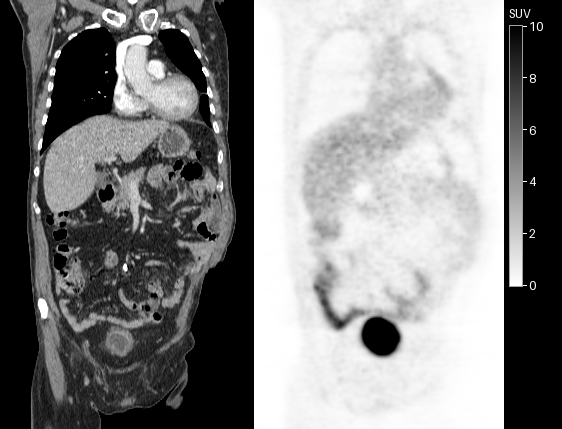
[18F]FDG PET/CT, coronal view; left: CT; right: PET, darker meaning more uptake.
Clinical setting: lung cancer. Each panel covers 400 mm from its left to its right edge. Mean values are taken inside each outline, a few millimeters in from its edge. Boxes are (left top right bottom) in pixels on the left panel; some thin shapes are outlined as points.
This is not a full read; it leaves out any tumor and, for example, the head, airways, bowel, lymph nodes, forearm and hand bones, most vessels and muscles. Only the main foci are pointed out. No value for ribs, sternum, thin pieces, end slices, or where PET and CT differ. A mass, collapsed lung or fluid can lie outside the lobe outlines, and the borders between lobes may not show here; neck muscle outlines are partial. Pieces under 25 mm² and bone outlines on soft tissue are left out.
The plane lies in the middle of the trunk.
Bladder, (105 328 132 355), peak above the display maximum of SUV 10. Gallbladder at (96 172 104 184). The liver is at (43 116 169 211), mean SUV 2.6. The lower lobe of the right lung is at outline 81,114 94,115 90,115 75,125 68,126 62,130 41,151 46,127 54,126 63,120 73,116 80,116, mean SUV 0.4, well below the liver. Middle lobe of the right lung (46 82 114 126): mean SUV 0.4, well below the liver. Upper lobe of the left lung (158 30 206 91) and (199 96 209 125): mean SUV 0.5, well below the liver. Upper lobe of the right lung (54 28 116 91): mean SUV 0.4, well below the liver. Pancreas, outline 142,167 145,169 142,181 137,184 134,181 130,181 128,184 130,192 127,207 124,209 120,207 119,214 116,214 117,208 115,205 110,211 107,211 105,206 114,198 115,189 119,182 129,172 134,172, mean SUV 1.5, below the liver. Stomach with its contents, (157 126 189 156), mean SUV 0.8, well below the liver. Heart muscle, outline 168,75 184,75 194,82 197,88 197,108 186,119 179,119 178,121 163,119 149,111 146,99 153,101 161,111 168,114 183,114 191,108 193,104 192,90 184,81 172,81 162,89 156,85 157,79, mean SUV 1.9, below the liver. Right atrium, (112 84 144 117), mean SUV 2.3, similar to the liver. The left ventricle is at (146 81 192 113), mean SUV 2.4, similar to the liver. Aorta (124 45 150 95): mean SUV 2.0, below the liver. Portal or splenic vein at (102 155 116 162) and (129 182 136 192). Pulmonary artery (146 60 162 76): mean SUV 1.7, below the liver. Right iliopsoas muscle at (52 339 54 344). The right iliac bone is at (38 298 47 317), mean SUV 0.5. The left clavicle is at (140 9 156 31), mean SUV 0.9. The right clavicle is at (102 9 124 27), mean SUV 1.2. Right ribs: (85 24 99 29) and (68 34 75 38) and (54 51 59 57) and (50 67 54 76) and (48 82 52 91) and (46 99 50 106) and (41 114 47 125) and (38 141 42 149) and (34 167 38 175) and (34 202 39 213). The left ribs are at (161 22 173 27) and (180 30 188 35) and (194 51 200 57) and (202 67 208 76) and (207 88 211 96) and (210 105 214 113) and (213 122 217 132) and (218 150 221 162) and (218 182 222 190).
On PET there is increased uptake at (106 313 147 357), in or next to the bladder (peak above the display maximum of SUV 10).
There is also increased uptake at (71 262 77 273) and (145 311 147 314) (brightest of these: SUV up to 5.5 here), outside the named organs. Uptake is also increased at (59 275 110 329) (SUV up to 9.0 here).